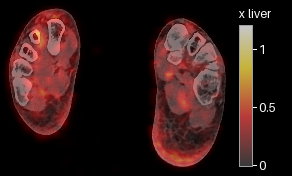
[18F]FDG PET/CT, axial slice; PET fused with CT.
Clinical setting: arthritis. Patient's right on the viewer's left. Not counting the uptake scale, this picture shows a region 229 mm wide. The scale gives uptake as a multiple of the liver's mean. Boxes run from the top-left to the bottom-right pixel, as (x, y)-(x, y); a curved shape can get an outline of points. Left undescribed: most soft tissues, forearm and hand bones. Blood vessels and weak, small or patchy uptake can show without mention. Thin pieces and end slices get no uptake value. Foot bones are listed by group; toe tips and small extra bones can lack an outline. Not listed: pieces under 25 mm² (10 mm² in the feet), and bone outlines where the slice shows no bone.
The slice passes through the ankles or feet.
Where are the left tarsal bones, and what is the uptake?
At (194, 62)-(219, 101) and (168, 53)-(182, 63); mean uptake 0.1 times the liver's.
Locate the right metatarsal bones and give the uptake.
At (13, 29)-(41, 103) and (46, 18)-(64, 54); mean uptake 0.2 times the liver's.
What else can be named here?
Left metatarsal bones: (165, 23)-(218, 69); mean uptake 0.1 times the liver's